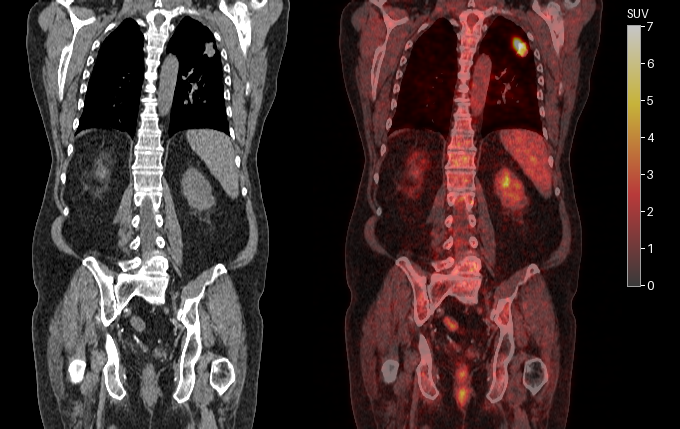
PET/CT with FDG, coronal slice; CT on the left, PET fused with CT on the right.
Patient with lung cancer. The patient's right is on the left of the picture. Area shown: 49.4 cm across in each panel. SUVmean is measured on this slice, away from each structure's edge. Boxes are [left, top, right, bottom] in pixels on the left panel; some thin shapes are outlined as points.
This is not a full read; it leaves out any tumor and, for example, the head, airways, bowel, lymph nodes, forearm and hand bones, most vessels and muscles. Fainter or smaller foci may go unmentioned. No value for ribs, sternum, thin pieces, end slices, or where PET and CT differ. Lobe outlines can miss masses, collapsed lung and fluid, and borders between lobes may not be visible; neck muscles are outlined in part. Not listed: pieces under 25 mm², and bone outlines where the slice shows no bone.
The plane lies in the back part of the trunk.
The left kidney is at [181, 167, 214, 211], SUVmean 2.7. Right kidney: [93, 157, 108, 179]. The left lower lobe is at [167, 43, 228, 136], SUVmean 0.7. The right lower lobe is at [77, 60, 143, 136], SUVmean 0.6. The left upper lobe is at [169, 17, 221, 68], SUVmean 0.5. Right upper lobe, [95, 19, 143, 65], SUVmean 0.5. Spleen, [186, 129, 237, 198], SUVmean 2.2. Aorta [158, 54, 178, 117]: SUVmean 1.7. Left deep back muscles [163, 0, 180, 8]: SUVmean 1.3. The right deep back muscles are at [136, 0, 153, 14], SUVmean 1.2. Right gluteus maximus [49, 315, 59, 364] and [72, 407, 80, 417]: SUVmean 0.8. The left gluteus medius is at [205, 275, 241, 357], SUVmean 1.0. Right gluteus medius [60, 266, 96, 355]: SUVmean 0.9. Left gluteus minimus, [202, 311, 215, 349], SUVmean 0.9. Left psoas, [165, 189, 181, 265], SUVmean 0.9. Left iliacus, [184, 275, 204, 295], SUVmean 1.0. The right psoas is at [119, 184, 130, 244], SUVmean 0.6. The left hip bone is at outline 217,264 223,264 226,271 220,274 211,284 205,285 197,303 201,351 193,365 194,379 190,394 184,402 177,402 173,398 173,393 179,383 181,354 187,338 187,328 181,319 181,313 186,300 194,298 201,291 205,281 210,278, SUVmean 1.4. Right ilium, outline 86,257 92,257 100,271 111,277 111,287 113,288 117,314 106,327 100,317 101,296 99,287 95,277 82,263 82,260, SUVmean 1.9. The right hip bone is at [103, 333, 125, 400], SUVmean 1.5. Sacrum [114, 274, 167, 312]: SUVmean 1.7. Left femur, [209, 358, 233, 394], SUVmean 0.4. Right femur [68, 358, 84, 381]: SUVmean 0.3. Left humerus: [250, 0, 266, 8]. Left scapula, [219, 0, 250, 53] and [246, 84, 248, 93], SUVmean 1.4. The right scapula is at outline 56,0 72,0 69,8 74,15 79,19 92,19 89,23 80,27 75,34 64,75 61,98 58,85 60,56 62,49 69,45 72,40 73,26 68,7, SUVmean 1.3. Vertebrae (parts of 17 levels) [154, 0, 160, 6] and [161, 6, 182, 18] and [146, 9, 157, 18] and [146, 17, 169, 38] and [146, 36, 165, 50] and [146, 49, 161, 63] and [145, 62, 157, 76] and [145, 75, 155, 81] and [146, 84, 153, 89] and [148, 88, 153, 93] and [142, 97, 155, 100] and [140, 103, 155, 117] and [139, 116, 160, 132] and [135, 135, 162, 149] and [132, 152, 161, 168] and [132, 170, 161, 190] and [134, 191, 160, 211] and [131, 215, 138, 226] and [154, 215, 161, 226] and [130, 236, 139, 248] and [156, 236, 163, 246] and [119, 257, 139, 271] and [139, 257, 167, 274]: SUVmean 2.3. Right ribs at [137, 21, 143, 25] and [104, 24, 113, 33] and [144, 34, 146, 38] and [92, 41, 98, 50] and [87, 56, 92, 65] and [83, 71, 88, 80] and [81, 84, 85, 93] and [78, 99, 82, 108] and [73, 118, 78, 128] and [67, 144, 71, 154] and [60, 172, 64, 183] and [64, 206, 67, 214]. The left ribs are at [186, 9, 195, 12] and [169, 24, 172, 31] and [214, 34, 219, 40] and [222, 51, 226, 59] and [224, 64, 229, 72] and [225, 77, 230, 85] and [224, 90, 229, 100] and [227, 107, 231, 117] and [230, 129, 233, 140] and [236, 155, 239, 166] and [242, 187, 246, 194].
On PET there is increased uptake at [190, 176, 195, 186], in or next to the left kidney (peak SUV 5.7 in this picture).
A focus of increased uptake lies in the left lung field, in or next to the left upper lobe, at [199, 37, 213, 55]; peak above SUV 7, the top of the scale.
There is also increased uptake at [147, 392, 150, 396] (peak SUV 4.6 in this picture), outside the named organs.